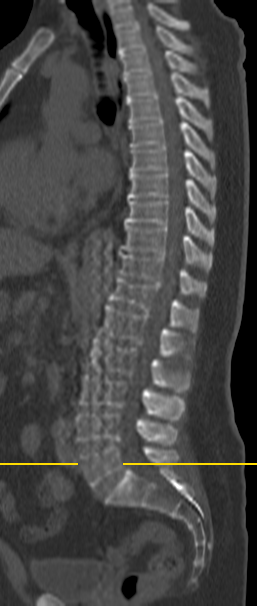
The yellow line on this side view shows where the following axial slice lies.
The slice is at L5.
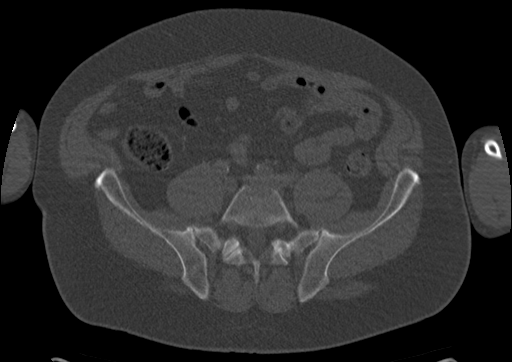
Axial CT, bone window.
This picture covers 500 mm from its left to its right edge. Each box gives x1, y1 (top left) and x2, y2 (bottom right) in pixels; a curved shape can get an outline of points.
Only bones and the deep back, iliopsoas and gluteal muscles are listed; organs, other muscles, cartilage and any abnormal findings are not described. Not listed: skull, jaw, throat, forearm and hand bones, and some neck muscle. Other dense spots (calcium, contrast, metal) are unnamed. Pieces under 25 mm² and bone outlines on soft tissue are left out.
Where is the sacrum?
At x1=272 y1=229 x2=319 y2=254 and x1=192 y1=226 x2=239 y2=254.
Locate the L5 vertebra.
At x1=223 y1=186 x2=296 y2=227 and x1=226 y1=251 x2=242 y2=264 and x1=272 y1=254 x2=287 y2=264 and x1=254 y1=262 x2=259 y2=268.
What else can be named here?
Left deep back muscles: x1=261 y1=268 x2=294 y2=308
Right gluteus maximus: x1=160 y1=285 x2=182 y2=293
Right deep back muscles: x1=214 y1=265 x2=250 y2=308
Right ilium: outline 104,168 114,169 126,199 141,217 163,229 183,231 191,226 194,245 207,259 207,299 198,298 184,284 181,279 183,266 172,246 112,204 106,194 95,187 95,180
Left iliopsoas: x1=292 y1=169 x2=393 y2=230
Left gluteus medius: outline 414,194 419,197 419,221 407,247 385,264 356,276 343,278 335,273 334,263 338,257 355,243 393,222
Left ilium: outline 405,166 413,169 419,177 405,204 384,224 341,248 328,265 327,284 307,301 301,302 298,283 306,257 317,245 321,231 327,229 342,235 367,228 385,210 398,172
Right iliopsoas: x1=140 y1=165 x2=222 y2=227
Left gluteus maximus: x1=332 y1=282 x2=370 y2=296
Right gluteus medius: x1=97 y1=199 x2=179 y2=273